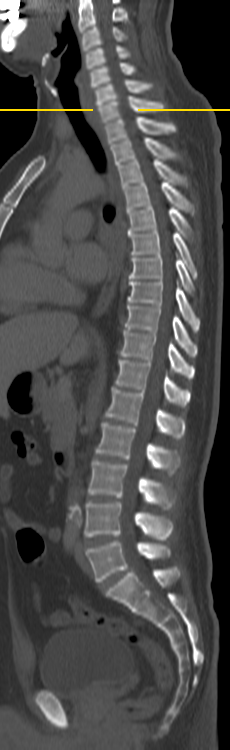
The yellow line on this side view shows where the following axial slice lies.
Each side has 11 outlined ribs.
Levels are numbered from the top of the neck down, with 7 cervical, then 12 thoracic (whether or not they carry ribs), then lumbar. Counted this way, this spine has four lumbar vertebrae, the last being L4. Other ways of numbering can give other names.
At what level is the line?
The slice is at C7.
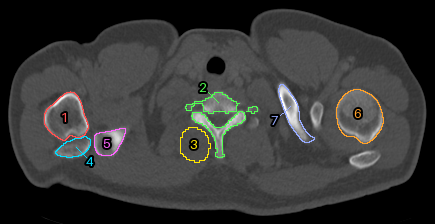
CT, axial slice, bone window.
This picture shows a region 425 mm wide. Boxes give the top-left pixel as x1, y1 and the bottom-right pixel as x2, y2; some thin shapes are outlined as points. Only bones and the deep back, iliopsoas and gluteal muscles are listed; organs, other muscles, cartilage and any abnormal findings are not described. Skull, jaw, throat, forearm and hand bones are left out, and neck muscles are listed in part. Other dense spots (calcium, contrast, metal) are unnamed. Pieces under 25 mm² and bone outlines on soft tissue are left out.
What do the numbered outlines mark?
1: right humerus
2: C7 vertebra
3: right deep back muscles (part)
4: right scapula
5: right clavicle
6: left humerus
7: left clavicle
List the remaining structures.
Part of T1: x1=249 y1=118 x2=257 y2=126
Left scapula: x1=349 y1=149 x2=380 y2=168 and x1=311 y1=102 x2=322 y2=132
Left deep back muscles (part): x1=226 y1=129 x2=251 y2=163